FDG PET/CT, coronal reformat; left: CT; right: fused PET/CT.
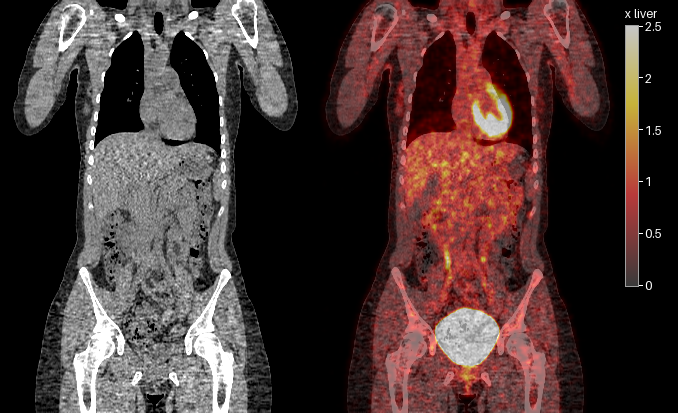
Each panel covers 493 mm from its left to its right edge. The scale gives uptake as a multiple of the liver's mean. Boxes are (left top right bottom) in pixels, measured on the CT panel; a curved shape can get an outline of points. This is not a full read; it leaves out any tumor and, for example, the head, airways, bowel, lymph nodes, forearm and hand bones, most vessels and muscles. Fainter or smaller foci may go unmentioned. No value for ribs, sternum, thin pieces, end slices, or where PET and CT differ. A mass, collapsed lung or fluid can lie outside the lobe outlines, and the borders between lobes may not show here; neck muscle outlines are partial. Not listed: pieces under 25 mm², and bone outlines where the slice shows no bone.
The plane lies in the middle of the trunk.
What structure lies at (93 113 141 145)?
Right lower lobe, mean uptake 0.5 times the liver's.
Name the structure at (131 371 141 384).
Right inferior pubic (ischiopubic) ramus.
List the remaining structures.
Left gluteus medius: (222 281 242 345); mean uptake 0.4 times the liver's
Left gluteus minimus: (213 294 230 345); mean uptake 0.4 times the liver's
Right iliopsoas: (91 267 130 323); mean uptake 0.5 times the liver's
Gallbladder: (120 192 127 208)
Left ribs: (185 32 193 39) and (203 50 207 58) and (213 73 216 81) and (218 97 221 104) and (220 117 222 125) and (221 135 224 143) and (221 149 224 157) and (221 163 224 172) and (222 180 224 188) and (218 206 223 214)
Pancreas: (132 187 152 211) and (163 176 187 197); mean uptake 0.9 times the liver's
Inferior vena cava: (144 126 158 141)
Pulmonary artery: (161 67 179 87); mean uptake 1.0 times the liver's
Right atrium: (139 89 160 123); mean uptake 0.8 times the liver's
Right femur: (73 334 113 412); mean uptake 0.5 times the liver's
Right upper lobe: (104 32 143 87); mean uptake 0.2 times the liver's
Left iliac vein: (149 259 158 267) and (177 302 184 317)
Right middle lobe: (100 85 143 118); mean uptake 0.2 times the liver's
Left ilium and acetabulum: outline 224,268 226,268 230,276 217,294 213,306 212,315 210,316 213,330 210,333 203,333 194,337 191,340 191,352 186,353 184,346 186,334 213,296 221,271; mean uptake 0.8 times the liver's
Urinary bladder: (137 343 177 358); peak above 2.5 times the liver's mean, the top of the scale
Stomach: (174 154 210 181); mean uptake 0.7 times the liver's
Aorta: (152 51 169 87) and (154 220 161 248) and (158 92 166 99); mean uptake 0.8 times the liver's
Liver: (92 135 201 225); mean uptake on this slice 0.9 times the whole liver's mean
Left iliopsoas: (175 268 217 321); mean uptake 0.5 times the liver's
Left humerus: (232 0 257 47); mean uptake 0.4 times the liver's
Right ilium and acetabulum: outline 82,267 87,272 91,288 100,307 118,327 122,335 124,346 122,353 117,353 117,341 113,337 111,339 107,336 96,336 95,334 94,328 97,319 89,291 79,273; mean uptake 0.7 times the liver's
Left lower lobe: (193 122 220 154) and (169 141 184 145); mean uptake 0.3 times the liver's
Left iliac artery: outline 158,250 160,250 160,251 161,252 162,252 162,255 163,256 163,260 164,261 165,261 165,264 166,265 166,266 168,268 168,270 170,272 170,274 172,277 172,279 174,281 174,285 175,286 175,290 176,291 176,295 177,296 177,299 177,297 176,296 176,291 173,289 173,287 171,285 171,284 170,283 170,281 166,276 166,271 165,270 164,270 164,268 162,266 161,266 161,262 160,261 159,261 159,256 158,255 158,253 157,252 158,251
Right iliac artery: outline 152,252 153,252 153,255 151,258 151,260 150,260 148,262 148,266 147,266 146,267 146,268 145,268 144,269 144,273 142,275 142,276 141,276 139,278 139,280 138,281 138,282 136,284 136,285 133,287 133,288 132,289 132,290 130,290 131,289 131,287 132,287 133,286 133,281 134,281 135,280 138,280 139,279 139,277 140,276 140,275 142,273 142,271 143,271 144,270 144,268 145,267 145,264 146,264 147,263 147,261 148,260 148,258 149,257 149,256 151,256 152,255
Left clavicle: (189 12 196 18)
Right iliac vein: (124 291 132 311) and (135 261 144 279)
Left ventricle: (163 97 191 135); above 2.5 times the liver's mean, the top of the scale
Right humerus: (59 3 85 50); mean uptake 0.4 times the liver's
Left upper lobe: (170 34 218 131); mean uptake 0.4 times the liver's
Right ribs: (123 32 130 39) and (109 48 113 55) and (101 72 104 81) and (97 94 99 102) and (94 113 97 119) and (91 127 94 135) and (89 141 93 148) and (88 157 92 163) and (87 176 90 184) and (88 204 92 208)
Right gluteus minimus: (75 290 93 346); mean uptake 0.4 times the liver's
Right clavicle: (115 15 124 21)
Myocardium: outline 174,97 180,97 187,101 195,113 195,131 186,140 169,138 161,129 161,110 163,110 163,121 166,128 174,135 186,135 191,129 192,116 189,108 185,104 178,102; peak above 2.5 times the liver's mean, the top of the scale
Right gluteus medius: (60 277 83 353); mean uptake 0.4 times the liver's
Left femur: (194 332 233 412); mean uptake 0.5 times the liver's
Left inferior pubic (ischiopubic) ramus: (168 372 177 384)
Spleen: (213 171 220 200) and (203 155 212 162)
On PET there is increased uptake at (123 308 186 365), in or next to the urinary bladder (peak above 2.5 times the liver's mean, the top of the scale). The bladder's area of uptake on PET is larger than its outline on the CT.